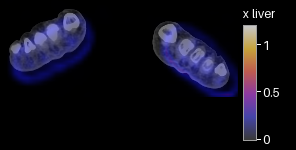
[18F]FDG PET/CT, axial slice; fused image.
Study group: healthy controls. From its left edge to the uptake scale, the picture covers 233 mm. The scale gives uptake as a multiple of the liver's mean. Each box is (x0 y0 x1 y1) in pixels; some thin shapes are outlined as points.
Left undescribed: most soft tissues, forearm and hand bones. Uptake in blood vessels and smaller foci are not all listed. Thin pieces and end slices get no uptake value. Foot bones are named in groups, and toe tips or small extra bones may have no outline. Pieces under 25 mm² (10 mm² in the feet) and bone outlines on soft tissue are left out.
The slice passes through the ankles or feet.
Anatomy and uptake:
Left metatarsal and toe bones: (178 39 213 69) and (159 24 176 42) and (215 64 224 75); about 0.1 x liver
Right metatarsal and toe bones: (24 24 58 51) and (63 13 78 30) and (12 45 19 53)